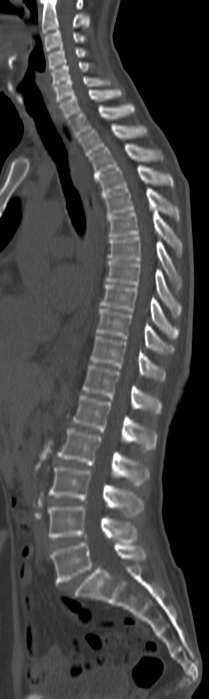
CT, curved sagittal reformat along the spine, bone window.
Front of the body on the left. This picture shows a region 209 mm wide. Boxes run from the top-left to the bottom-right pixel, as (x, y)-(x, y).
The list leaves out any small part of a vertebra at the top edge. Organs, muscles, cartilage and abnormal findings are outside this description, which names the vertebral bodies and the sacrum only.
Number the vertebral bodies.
Vertebral bodies, top to bottom:
C2: (42, 0)-(58, 32) (cut by the top edge)
C3: (46, 33)-(61, 47)
C4: (49, 51)-(64, 65)
C5: (53, 68)-(68, 82)
C6: (56, 84)-(71, 98)
C7: (61, 100)-(77, 115)
T1: (71, 115)-(89, 132)
T2: (81, 133)-(101, 151)
T3: (92, 151)-(113, 171)
T4: (98, 171)-(124, 191)
T5: (105, 192)-(132, 212)
T6: (110, 215)-(136, 236)
T7: (110, 239)-(140, 260)
T8: (108, 264)-(140, 284)
T9: (104, 288)-(136, 309)
T10: (98, 312)-(130, 335)
T11: (92, 339)-(124, 364)
T12: (85, 366)-(118, 395)
L1: (74, 397)-(109, 428)
L2: (61, 431)-(100, 462)
L3: (52, 468)-(90, 497)
L4: (50, 507)-(85, 536)
L5: (53, 543)-(90, 581)
Sacrum and coccyx: (74, 567)-(198, 680)